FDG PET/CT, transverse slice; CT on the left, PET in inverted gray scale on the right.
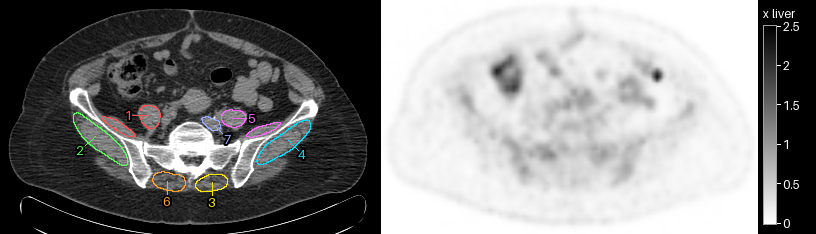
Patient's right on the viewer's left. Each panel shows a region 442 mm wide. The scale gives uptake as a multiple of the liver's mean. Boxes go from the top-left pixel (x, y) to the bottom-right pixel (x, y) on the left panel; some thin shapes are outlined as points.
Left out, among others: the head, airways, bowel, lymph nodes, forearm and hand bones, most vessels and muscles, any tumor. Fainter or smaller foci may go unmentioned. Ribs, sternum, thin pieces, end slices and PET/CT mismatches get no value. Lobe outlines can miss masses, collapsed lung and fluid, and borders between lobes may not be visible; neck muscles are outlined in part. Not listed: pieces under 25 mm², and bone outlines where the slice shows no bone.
Pelvic level.
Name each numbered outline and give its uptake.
1: right psoas and iliacus, mean uptake 0.4 times the liver's
2: right gluteus medius, mean uptake 0.3 times the liver's
3: left deep back muscles, mean uptake 0.3 times the liver's
4: left gluteus medius, mean uptake 0.3 times the liver's
5: left psoas and iliacus, mean uptake 0.3 times the liver's
6: right deep back muscles, mean uptake 0.4 times the liver's
7: left iliac vein
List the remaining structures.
Left iliac artery: (214, 111) to (222, 119)
Right iliac artery: (166, 104) to (176, 113)
Right iliac vein: (162, 113) to (171, 125)
Left gluteus maximus: (253, 159) to (285, 180); mean uptake 0.2 times the liver's
Right gluteus maximus: (95, 157) to (129, 180)
Left ilium: outline (307, 100) (314, 102) (317, 108) (315, 114) (265, 141) (254, 156) (252, 171) (240, 186) (235, 187) (232, 172) (244, 141) (274, 133); mean uptake 0.7 times the liver's
Right ilium: outline (77, 88) (86, 91) (92, 110) (101, 120) (124, 137) (142, 143) (141, 151) (150, 171) (144, 187) (136, 183) (130, 172) (129, 156) (118, 137) (71, 101) (70, 93); mean uptake 0.7 times the liver's
Sacrum: (144, 137) to (239, 181); mean uptake 0.7 times the liver's
Vertebra: (170, 122) to (210, 138); mean uptake 0.7 times the liver's
There is also increased uptake at (115, 69) to (118, 73) (peak uptake 2.1 times the liver's mean), outside the named organs.